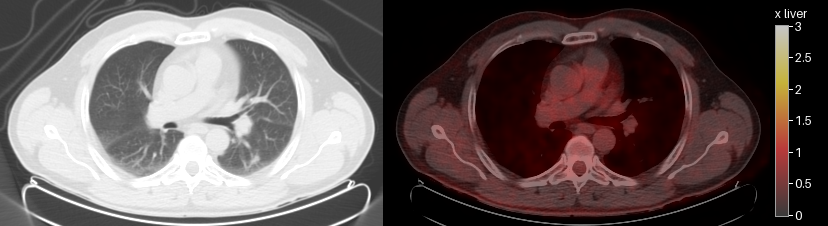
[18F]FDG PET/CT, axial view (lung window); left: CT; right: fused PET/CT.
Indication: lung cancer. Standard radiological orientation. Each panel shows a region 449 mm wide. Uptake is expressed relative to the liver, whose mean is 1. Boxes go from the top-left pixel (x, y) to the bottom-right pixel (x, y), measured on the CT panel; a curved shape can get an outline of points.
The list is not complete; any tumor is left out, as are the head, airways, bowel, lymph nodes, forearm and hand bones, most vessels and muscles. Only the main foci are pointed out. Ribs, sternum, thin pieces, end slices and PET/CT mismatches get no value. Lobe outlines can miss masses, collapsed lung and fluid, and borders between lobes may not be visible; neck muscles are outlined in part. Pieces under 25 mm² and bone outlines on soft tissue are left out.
Thoracic level.
| Structure | Location | Uptake |
|---|---|---|
| left lower lobe | (218, 121) to (292, 176) | mean uptake 0.3 times the liver's |
| right lower lobe | (100, 128) to (182, 176) | mean uptake 0.4 times the liver's |
| right middle lobe | (89, 73) to (145, 117) | - |
| left upper lobe | (226, 39) to (296, 123) | mean uptake 0.2 times the liver's |
| right upper lobe | (90, 41) to (173, 143) | mean uptake 0.2 times the liver's |
| aorta | (163, 65) to (194, 94) and (205, 128) to (228, 152) | mean uptake 0.5 times the liver's |
| pulmonary artery | outline (205, 52) (215, 56) (217, 65) (209, 99) (185, 116) (154, 119) (153, 113) (157, 109) (194, 91) (197, 83) (195, 65) and (241, 122) to (247, 128) | mean uptake 0.6 times the liver's |
| left deep back muscles | (196, 183) to (229, 200) | mean uptake 0.2 times the liver's |
| right deep back muscles | (155, 182) to (186, 201) | mean uptake 0.3 times the liver's |
| left scapula | outline (334, 131) (339, 132) (339, 141) (325, 144) (308, 163) (295, 168) (285, 177) (281, 178) (284, 173) (312, 158) | - |
| right scapula | outline (47, 125) (51, 125) (56, 129) (66, 144) (68, 152) (76, 160) (90, 167) (98, 176) (98, 179) (89, 168) (70, 157) (63, 143) (58, 138) (51, 138) (46, 134) (45, 127) | - |
| sternum | (176, 32) to (208, 44) | - |
| vertebrae (parts of two levels) | (181, 137) to (205, 152) and (179, 145) to (183, 151) and outline (181, 155) (203, 157) (205, 170) (221, 183) (212, 183) (203, 178) (178, 179) (164, 183) (165, 177) (180, 168) and (185, 180) to (198, 190) | - |
| right ribs | (104, 41) to (126, 58) and (81, 90) to (88, 129) and outline (91, 151) (95, 151) (98, 154) (117, 178) (111, 177) (99, 167) and outline (175, 155) (178, 156) (177, 167) (165, 174) (156, 185) (139, 186) (137, 184) (140, 179) (151, 176) (168, 165) | - |
| left ribs | (260, 40) to (275, 50) and (295, 75) to (304, 114) and outline (296, 140) (295, 148) (290, 157) (282, 167) (271, 174) (278, 160) and outline (208, 156) (219, 168) (240, 177) (245, 184) (228, 185) (207, 168) | - |